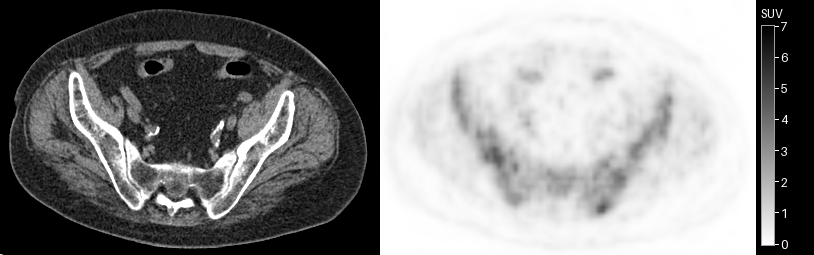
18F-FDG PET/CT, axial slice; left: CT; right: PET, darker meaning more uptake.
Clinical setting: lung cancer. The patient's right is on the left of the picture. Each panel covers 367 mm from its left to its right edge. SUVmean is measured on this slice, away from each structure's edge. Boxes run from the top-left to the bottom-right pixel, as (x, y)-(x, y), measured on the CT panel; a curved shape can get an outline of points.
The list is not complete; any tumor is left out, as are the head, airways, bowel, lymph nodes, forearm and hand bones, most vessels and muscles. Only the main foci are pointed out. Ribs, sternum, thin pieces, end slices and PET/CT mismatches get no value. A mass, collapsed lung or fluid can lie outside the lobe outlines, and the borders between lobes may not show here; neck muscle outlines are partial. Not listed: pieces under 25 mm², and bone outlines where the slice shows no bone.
Pelvic level.
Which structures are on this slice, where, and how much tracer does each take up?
[{"structure": "left iliac artery", "location": "(239, 92)-(250, 101)"}, {"structure": "right iliac artery", "location": "(120, 86)-(141, 111)"}, {"structure": "left iliac vein", "location": "(225, 114)-(236, 128)"}, {"structure": "right iliac vein", "location": "(126, 105)-(139, 122)"}, {"structure": "left deep back muscles", "location": "(177, 209)-(204, 227)", "uptake": "SUVmean 0.6"}, {"structure": "right deep back muscles", "location": "(142, 203)-(165, 222)", "uptake": "SUVmean 0.7"}, {"structure": "left gluteus maximus", "location": "outline (294, 174) (306, 174) (307, 178) (288, 188) (272, 205) (252, 218) (231, 221) (237, 209) (257, 189)", "uptake": "SUVmean 0.5"}, {"structure": "right gluteus maximus", "location": "outline (51, 160) (70, 163) (112, 189) (124, 212) (119, 215) (106, 212) (92, 199) (63, 184) (51, 168)", "uptake": "SUVmean 0.6"}, {"structure": "left gluteus medius", "location": "outline (317, 105) (327, 109) (332, 116) (332, 145) (326, 158) (306, 167) (279, 171) (254, 184) (260, 172) (274, 159) (310, 136)", "uptake": "SUVmean 0.8"}, {"structure": "right gluteus medius", "location": "outline (48, 85) (52, 86) (50, 108) (56, 130) (98, 160) (101, 170) (91, 170) (73, 159) (48, 155) (34, 144) (31, 106) (37, 92)", "uptake": "SUVmean 0.8"}, {"structure": "left gluteus minimus", "location": "outline (300, 96) (312, 97) (316, 102) (306, 133) (292, 147) (271, 158) (271, 152) (293, 130)", "uptake": "SUVmean 0.8"}, {"structure": "right gluteus minimus", "location": "outline (60, 77) (64, 77) (68, 115) (90, 147) (69, 135) (57, 118) (53, 88)", "uptake": "SUVmean 0.8"}, {"structure": "left iliopsoas", "location": "(239, 79)-(289, 136)", "uptake": "SUVmean 1.0"}, {"structure": "right iliopsoas", "location": "(79, 68)-(122, 124)", "uptake": "SUVmean 1.0"}, {"structure": "left ilium", "location": "outline (287, 90) (294, 95) (294, 115) (288, 138) (266, 156) (237, 203) (219, 218) (212, 218) (207, 208) (226, 190) (238, 161) (238, 148) (269, 121)", "uptake": "SUVmean 2.7"}, {"structure": "right ilium", "location": "outline (72, 72) (81, 76) (91, 109) (116, 128) (122, 139) (127, 180) (140, 199) (137, 209) (129, 207) (118, 195) (94, 145) (72, 121) (68, 84)", "uptake": "SUVmean 2.7"}, {"structure": "sacrum", "location": "(125, 144)-(236, 207) and (157, 194)-(193, 215)", "uptake": "SUVmean 2.3"}]